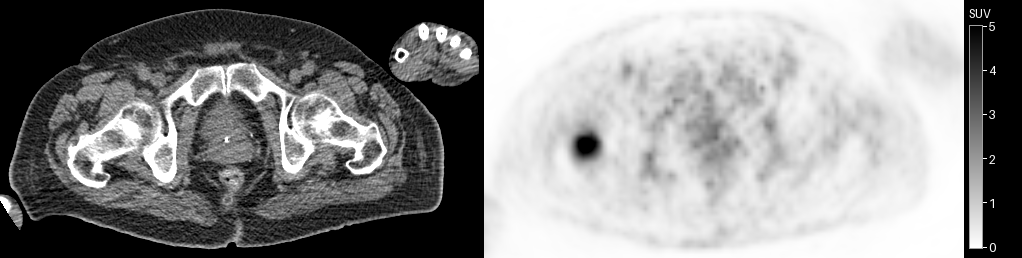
18F-FDG PET/CT, transverse slice; CT on the left, PET in inverted gray scale on the right.
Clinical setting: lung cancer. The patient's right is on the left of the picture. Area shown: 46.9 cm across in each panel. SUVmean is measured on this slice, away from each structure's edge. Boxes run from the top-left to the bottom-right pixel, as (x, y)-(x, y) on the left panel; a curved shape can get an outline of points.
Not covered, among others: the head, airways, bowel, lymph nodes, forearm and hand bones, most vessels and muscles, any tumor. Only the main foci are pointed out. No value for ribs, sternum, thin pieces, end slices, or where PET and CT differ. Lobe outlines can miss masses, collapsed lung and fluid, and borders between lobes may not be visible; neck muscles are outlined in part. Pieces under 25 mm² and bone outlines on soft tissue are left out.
Pelvis.
| Structure | Location | Uptake |
|---|---|---|
| urinary bladder | (201, 99)-(242, 136) | peak SUV 2.7 in this picture |
| left femoral artery | (302, 62)-(315, 74) | - |
| right femoral artery | (139, 69)-(150, 80) | - |
| left femoral vein | (289, 69)-(302, 81) | - |
| right femoral vein | (151, 73)-(165, 86) | - |
| left gluteus maximus | (259, 169)-(399, 218) | SUVmean about 0.5 |
| right gluteus maximus | (88, 182)-(208, 223) | SUVmean about 0.6 |
| left iliopsoas | (319, 72)-(358, 112) | SUVmean about 0.6 |
| right iliopsoas | (102, 81)-(136, 111) | SUVmean about 0.8 |
| left acetabulum, ischium and pubic bone | outline (232, 64) (255, 65) (272, 84) (293, 96) (287, 112) (288, 126) (295, 125) (313, 141) (313, 151) (299, 171) (288, 172) (283, 168) (279, 129) (282, 98) (269, 91) (261, 100) (254, 101) (241, 92) (228, 91) (226, 70) | SUVmean about 1.4 |
| right acetabulum, ischium and pubic bone | outline (214, 65) (224, 72) (224, 84) (219, 91) (212, 92) (199, 104) (188, 103) (182, 97) (171, 102) (170, 117) (176, 132) (175, 175) (168, 181) (157, 180) (143, 150) (160, 135) (168, 134) (163, 101) (184, 85) (197, 69) | SUVmean about 1.4 |
| left femur | (292, 92)-(386, 173) | SUVmean about 0.6 |
| right femur | (67, 102)-(161, 187) | SUVmean about 0.6 away from the focus |
A focus of increased uptake lies in the right femur, at (92, 135)-(113, 155); peak over SUV 5, where the scale ends.